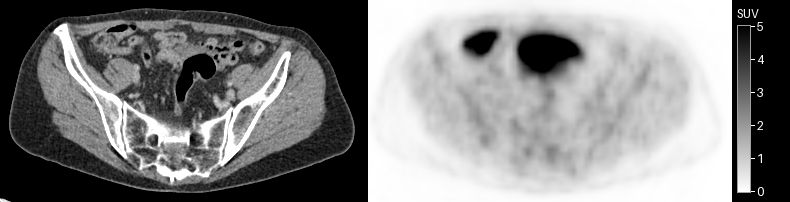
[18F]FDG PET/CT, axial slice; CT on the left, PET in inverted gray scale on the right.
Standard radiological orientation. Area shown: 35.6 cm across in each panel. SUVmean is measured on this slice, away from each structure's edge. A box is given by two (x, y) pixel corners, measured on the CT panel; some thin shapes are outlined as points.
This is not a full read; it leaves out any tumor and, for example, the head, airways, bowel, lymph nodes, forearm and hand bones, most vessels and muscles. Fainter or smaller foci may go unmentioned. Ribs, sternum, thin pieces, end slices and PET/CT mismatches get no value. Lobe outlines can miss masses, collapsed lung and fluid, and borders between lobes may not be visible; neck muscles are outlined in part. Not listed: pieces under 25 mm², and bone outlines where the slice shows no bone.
The slice passes through the pelvis.
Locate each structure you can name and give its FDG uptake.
Outlined structures:
- Left iliac artery: (227, 79)-(232, 84)
- Right iliac artery: (133, 64)-(138, 72)
- Left iliac vein: (225, 88)-(235, 100)
- Right iliac vein: (133, 71)-(138, 83)
- Right deep back muscles: (141, 168)-(164, 180)
- Left gluteus maximus: outline (311, 118) (315, 118) (315, 123) (306, 137) (268, 152) (230, 174) (221, 175) (222, 170) (248, 148); SUVmean 0.9
- Right gluteus maximus: outline (51, 113) (67, 116) (109, 145) (123, 158) (130, 172) (122, 171) (62, 134) (51, 121); SUVmean 0.9
- Left gluteus medius: outline (305, 59) (310, 59) (320, 73) (318, 114) (306, 120) (282, 124) (263, 137) (250, 141) (254, 128) (268, 111) (301, 84); SUVmean 1.1
- Right gluteus medius: outline (42, 59) (47, 59) (67, 83) (95, 107) (103, 127) (101, 132) (47, 100) (37, 74); SUVmean 1.2
- Left gluteus minimus: outline (296, 56) (304, 58) (298, 83) (283, 100) (268, 106) (287, 81) (291, 59); SUVmean 1.1
- Right gluteus minimus: outline (56, 42) (67, 69) (86, 92) (73, 86) (57, 70) (53, 61) (53, 45)
- Left iliopsoas: outline (282, 44) (286, 44) (286, 50) (260, 89) (249, 97) (242, 97) (231, 81) (234, 68) (241, 65) (258, 68); SUVmean 1.2
- Right iliopsoas: (77, 51)-(133, 92); SUVmean 1.5
- Left ilium: outline (285, 51) (289, 51) (289, 60) (283, 86) (261, 110) (238, 151) (222, 163) (234, 108) (267, 83); SUVmean 1.6
- Right ilium: outline (62, 24) (66, 24) (76, 58) (87, 77) (97, 87) (120, 99) (123, 155) (111, 144) (93, 96) (68, 69) (64, 45) (54, 32); SUVmean 1.7
- Sacrum: (122, 105)-(229, 181); SUVmean 1.5
There is also increased uptake at (150, 34)-(211, 74) and (96, 31)-(128, 54) (brightest of these: peak above SUV 5, the top of the scale).